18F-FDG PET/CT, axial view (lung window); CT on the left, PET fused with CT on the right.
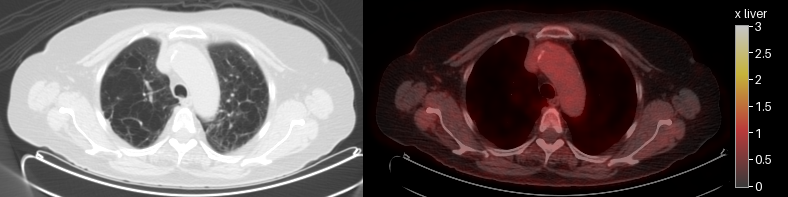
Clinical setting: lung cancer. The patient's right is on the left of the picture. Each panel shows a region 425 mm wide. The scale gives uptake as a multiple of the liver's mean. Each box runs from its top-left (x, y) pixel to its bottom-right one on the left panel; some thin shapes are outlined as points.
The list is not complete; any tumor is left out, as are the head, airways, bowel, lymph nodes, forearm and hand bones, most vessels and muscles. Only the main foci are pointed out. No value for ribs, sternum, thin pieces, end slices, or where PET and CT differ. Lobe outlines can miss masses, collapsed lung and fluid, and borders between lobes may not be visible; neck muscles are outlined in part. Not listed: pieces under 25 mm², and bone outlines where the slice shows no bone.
The slice passes through the chest.
On this slice:
Left lower lobe: (212, 147) to (222, 152)
Left upper lobe: (196, 42) to (268, 152); mean uptake 0.2 times the liver's
Right upper lobe: (100, 38) to (179, 148); mean uptake 0.2 times the liver's
Aorta: (172, 45) to (217, 114); mean uptake 0.7 times the liver's
Left deep back muscles: (184, 148) to (208, 166); mean uptake 0.4 times the liver's
Right deep back muscles: (153, 147) to (177, 165); mean uptake 0.3 times the liver's
Left scapula: outline (300, 119) (304, 121) (303, 124) (295, 124) (287, 137) (268, 154) (269, 162) (249, 161) (244, 164) (241, 163) (243, 159) (255, 158) (268, 151) (287, 134) (291, 122)
Right scapula: outline (61, 107) (70, 108) (73, 111) (76, 124) (94, 143) (113, 151) (119, 150) (121, 154) (101, 149) (94, 153) (87, 152) (92, 146) (91, 143) (76, 127) (73, 117) (68, 112) (60, 111)
Sternum: (170, 26) to (205, 38)
Vertebrae (parts of two levels): (172, 109) to (194, 132) and (170, 140) to (196, 161) and (188, 140) to (195, 143); mean uptake 0.8 times the liver's
Right ribs: (130, 33) to (142, 42) and (97, 65) to (104, 81) and (97, 111) to (105, 130) and (124, 143) to (160, 155)
Left ribs: (238, 40) to (253, 55) and (269, 82) to (274, 99) and (259, 122) to (269, 137) and (203, 145) to (239, 162)